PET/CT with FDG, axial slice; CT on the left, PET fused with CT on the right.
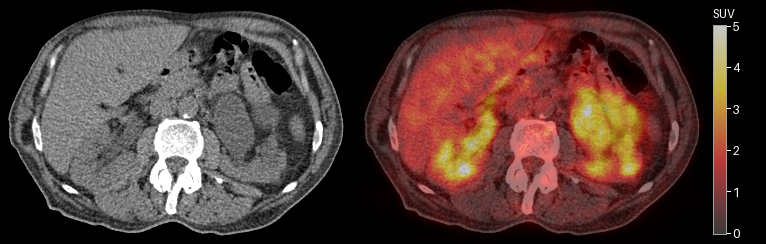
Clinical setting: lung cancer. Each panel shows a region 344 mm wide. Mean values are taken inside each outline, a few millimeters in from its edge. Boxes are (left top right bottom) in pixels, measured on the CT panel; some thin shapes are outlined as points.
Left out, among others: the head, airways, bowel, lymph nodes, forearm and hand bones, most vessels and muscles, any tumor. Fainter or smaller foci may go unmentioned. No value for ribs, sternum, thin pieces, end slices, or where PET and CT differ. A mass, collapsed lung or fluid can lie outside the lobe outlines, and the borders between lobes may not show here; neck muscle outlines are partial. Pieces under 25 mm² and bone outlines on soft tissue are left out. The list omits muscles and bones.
The slice passes through the abdomen.
[{"structure": "left kidney", "location": "(225 145 285 182)", "uptake": "mean SUV 2.9"}, {"structure": "right kidney", "location": "(71 126 121 187)", "uptake": "mean SUV 3.1"}, {"structure": "liver", "location": "(42 26 187 173)", "uptake": "mean SUV 1.7"}, {"structure": "pancreas", "location": "(160 68 193 96)", "uptake": "mean SUV 1.4"}, {"structure": "spleen", "location": "(292 119 302 136)"}, {"structure": "stomach with its contents", "location": "(166 45 204 71)", "uptake": "mean SUV 1.9"}, {"structure": "aorta", "location": "(177 97 198 116)", "uptake": "mean SUV 1.4"}, {"structure": "IVC", "location": "(149 97 170 114)", "uptake": "mean SUV 1.3"}]
Increased uptake in or close to the left kidney lies at (269 164 276 171); SUV up to 4.5 here. On PET there is increased uptake at (85 149 91 162), (101 162 114 175) and (111 139 121 149), in or next to the right kidney (brightest of these: peak above the display maximum of SUV 5).
Further areas of uptake in the abdomen or pelvis: (128 130 133 135); SUV up to 4.4 here.